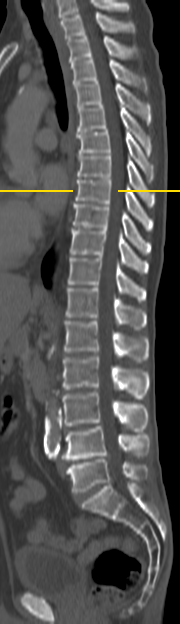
The yellow line on this side view shows where the following axial slice lies.
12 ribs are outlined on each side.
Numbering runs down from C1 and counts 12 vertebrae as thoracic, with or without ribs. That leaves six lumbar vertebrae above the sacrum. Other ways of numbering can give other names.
The slice is at T9.
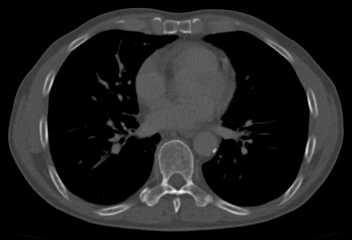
CT, axial slice, bone window.
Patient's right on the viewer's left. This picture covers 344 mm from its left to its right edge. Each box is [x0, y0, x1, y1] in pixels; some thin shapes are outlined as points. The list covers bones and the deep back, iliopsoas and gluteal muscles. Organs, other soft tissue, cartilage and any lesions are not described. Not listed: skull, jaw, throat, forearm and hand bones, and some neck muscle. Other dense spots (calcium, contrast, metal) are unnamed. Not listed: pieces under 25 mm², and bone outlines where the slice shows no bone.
| Structure | Location |
|---|---|
| part of T8 | [173, 198, 180, 211] |
| T9 vertebra | [144, 140, 206, 206] |
| left 5th rib | [268, 39, 293, 61] |
| left 6th rib | [308, 90, 317, 117] |
| left 7th rib | [304, 136, 314, 163] |
| left 8th rib | [278, 176, 300, 205] |
| left 9th rib | [207, 194, 248, 214] |
| right 5th rib | [67, 35, 86, 51] |
| right 6th rib | [43, 72, 54, 95] |
| right 7th rib | [40, 118, 46, 149] |
| right 8th rib | [49, 167, 69, 200] |
| right 9th rib | [97, 204, 130, 214] and [140, 188, 149, 201] |
| sternum | [162, 20, 192, 33] |
| left deep back muscles | [181, 199, 220, 220] |
| right deep back muscles | [132, 198, 173, 218] |